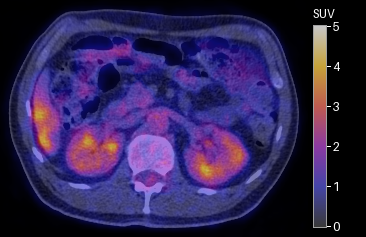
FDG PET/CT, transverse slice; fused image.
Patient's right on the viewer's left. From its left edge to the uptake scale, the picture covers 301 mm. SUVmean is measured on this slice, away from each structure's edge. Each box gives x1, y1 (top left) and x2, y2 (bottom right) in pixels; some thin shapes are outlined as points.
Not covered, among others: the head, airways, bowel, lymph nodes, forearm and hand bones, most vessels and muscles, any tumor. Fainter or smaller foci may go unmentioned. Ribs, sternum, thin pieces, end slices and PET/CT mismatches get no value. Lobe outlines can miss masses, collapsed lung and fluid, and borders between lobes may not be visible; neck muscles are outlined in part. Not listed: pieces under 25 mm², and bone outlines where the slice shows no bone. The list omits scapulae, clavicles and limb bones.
Abdomen.
| Structure | Location | Uptake |
|---|---|---|
| left kidney | x1=185 y1=130 x2=249 y2=183 | SUVmean 2.7 |
| right kidney | x1=65 y1=126 x2=124 y2=176 | SUVmean 2.6 |
| liver | x1=32 y1=69 x2=59 y2=156 | SUVmean 2.3 |
| pancreas | x1=119 y1=84 x2=153 y2=109 | SUVmean 1.4 |
| aorta | x1=148 y1=110 x2=168 y2=132 | SUVmean 2.0 |
| inferior vena cava | x1=123 y1=110 x2=144 y2=125 | - |
| left deep back muscles | x1=153 y1=189 x2=225 y2=216 | SUVmean 0.6 |
| right deep back muscles | x1=65 y1=189 x2=141 y2=211 | SUVmean 0.7 |
| left psoas | x1=174 y1=169 x2=179 y2=176 | - |
| right psoas | x1=117 y1=161 x2=127 y2=176 | - |
| vertebra | x1=127 y1=135 x2=174 y2=174 and x1=135 y1=183 x2=160 y2=213 | SUVmean 1.6 |
| right ribs | x1=26 y1=101 x2=30 y2=114 and x1=32 y1=147 x2=42 y2=160 and x1=69 y1=183 x2=87 y2=188 | - |
| left ribs | x1=274 y1=80 x2=281 y2=86 and x1=277 y1=126 x2=281 y2=139 and x1=246 y1=169 x2=261 y2=182 and x1=199 y1=189 x2=216 y2=194 | - |